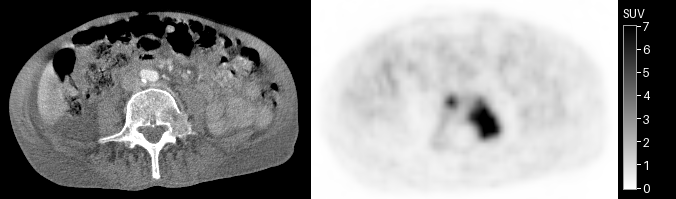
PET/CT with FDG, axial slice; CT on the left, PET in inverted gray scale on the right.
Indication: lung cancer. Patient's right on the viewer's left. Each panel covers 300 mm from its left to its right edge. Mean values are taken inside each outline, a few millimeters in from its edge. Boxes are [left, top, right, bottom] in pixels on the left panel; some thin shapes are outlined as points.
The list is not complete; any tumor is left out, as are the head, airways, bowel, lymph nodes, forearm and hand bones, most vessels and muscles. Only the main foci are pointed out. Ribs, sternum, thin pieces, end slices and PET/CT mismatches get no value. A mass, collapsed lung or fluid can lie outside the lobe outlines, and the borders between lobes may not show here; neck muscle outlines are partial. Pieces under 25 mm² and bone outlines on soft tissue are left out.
Abdominal level.
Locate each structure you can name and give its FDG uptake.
| Structure | Location | Uptake |
|---|---|---|
| liver | [37, 65, 63, 121] | - |
| aorta | [147, 70, 153, 80] | - |
| left common iliac artery | [151, 72, 156, 80] | - |
| IVC | [122, 72, 141, 89] | mean SUV 1.3 |
| left paraspinal muscles | [163, 143, 221, 184] | mean SUV 0.6 |
| right paraspinal muscles | [92, 149, 149, 187] | mean SUV 0.5 |
| left psoas muscle | [180, 87, 203, 126] | mean SUV 0.6 |
| right psoas muscle | [97, 92, 121, 132] | mean SUV 0.5 |
| vertebra | outline 148,89 169,93 190,127 189,134 177,135 175,140 167,141 161,147 156,158 156,178 153,177 150,153 143,146 136,143 130,146 130,140 100,141 122,131 127,120 128,102 136,93 | mean SUV 1.7 outside the foci |
Focal uptake in the spine, at [158, 101, 188, 138]: peak above the display maximum of SUV 7. A focus of increased uptake lies in the spine, at [136, 97, 144, 106]; SUV up to 6.0 here.